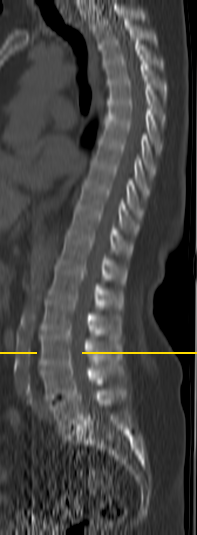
The yellow line on this side view shows where the following axial slice lies.
The line crosses the L3 vertebral body.
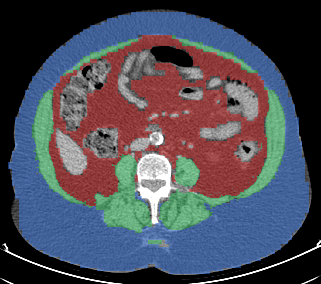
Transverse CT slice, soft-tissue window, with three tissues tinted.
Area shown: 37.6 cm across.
Body composition at L3:
Red: visceral fat, 236 cm²
Blue: subcutaneous fat, 362 cm²
Green: skeletal muscle, 122 cm²